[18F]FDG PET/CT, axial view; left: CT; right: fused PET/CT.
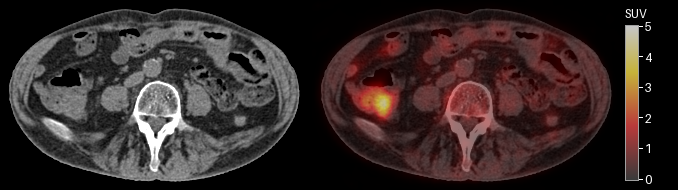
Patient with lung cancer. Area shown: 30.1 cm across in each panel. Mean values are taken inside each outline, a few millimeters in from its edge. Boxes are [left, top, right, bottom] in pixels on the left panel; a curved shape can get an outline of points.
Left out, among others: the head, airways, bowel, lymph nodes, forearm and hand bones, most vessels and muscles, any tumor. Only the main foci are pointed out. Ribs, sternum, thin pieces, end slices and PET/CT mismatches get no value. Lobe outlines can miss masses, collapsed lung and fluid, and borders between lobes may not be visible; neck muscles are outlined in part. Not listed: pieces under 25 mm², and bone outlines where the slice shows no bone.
Level of the iliac crests.
Aorta [143, 59, 160, 76]: SUVmean 0.7. Inferior vena cava: [124, 71, 143, 86]. Left deep back muscles, [163, 137, 214, 178], SUVmean 0.4. Right deep back muscles [92, 134, 147, 177]: SUVmean 0.3. The left psoas is at [186, 84, 210, 115], SUVmean 0.7. Right psoas, [103, 85, 128, 110], SUVmean 0.6. The right ilium is at [41, 117, 71, 140]. Vertebra [132, 82, 191, 170]: SUVmean 1.0.
Further areas of uptake in the abdomen or pelvis: [68, 99, 73, 107]; peak SUV 4.4 in this picture.